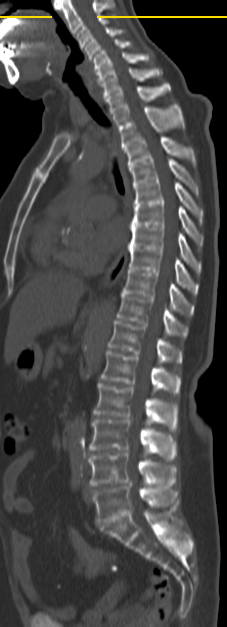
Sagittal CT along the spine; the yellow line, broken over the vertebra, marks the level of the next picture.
The line runs through the body of C2.
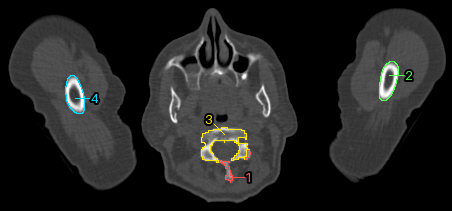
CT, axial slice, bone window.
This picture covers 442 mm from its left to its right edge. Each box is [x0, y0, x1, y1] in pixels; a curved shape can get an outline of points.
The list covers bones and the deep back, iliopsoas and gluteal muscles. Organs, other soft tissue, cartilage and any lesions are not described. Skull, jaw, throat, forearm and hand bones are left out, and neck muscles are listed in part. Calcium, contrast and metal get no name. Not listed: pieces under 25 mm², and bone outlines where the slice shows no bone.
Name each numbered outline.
1: C3 vertebra
2: left humerus
3: C2 vertebra
4: right humerus